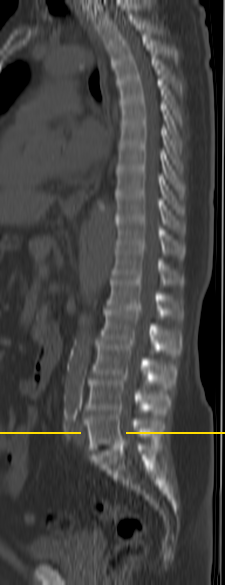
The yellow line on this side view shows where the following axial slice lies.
The line crosses the L5 vertebral body.
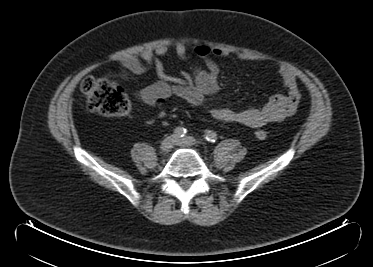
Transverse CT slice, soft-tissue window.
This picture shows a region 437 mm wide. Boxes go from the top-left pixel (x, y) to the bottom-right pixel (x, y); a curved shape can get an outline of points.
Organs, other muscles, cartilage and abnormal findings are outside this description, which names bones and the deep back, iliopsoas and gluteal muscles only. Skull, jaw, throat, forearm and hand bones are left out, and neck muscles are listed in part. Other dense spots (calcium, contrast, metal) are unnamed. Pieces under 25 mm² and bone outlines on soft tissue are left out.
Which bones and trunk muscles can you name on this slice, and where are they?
| Structure | Location |
|---|---|
| L5 vertebra | outline (177, 150) (194, 151) (212, 174) (223, 178) (203, 179) (203, 191) (189, 199) (187, 212) (181, 210) (181, 200) (166, 190) (172, 182) (187, 192) (195, 182) (203, 178) (201, 173) (187, 176) (166, 173) (159, 179) (153, 179) (162, 172) |
| left ilium | outline (291, 149) (293, 154) (286, 165) (238, 200) (236, 193) (243, 179) (267, 168) |
| right ilium | outline (76, 147) (102, 168) (129, 180) (137, 194) (134, 203) (110, 181) (77, 159) (74, 152) |
| left deep back muscles | (192, 194) to (231, 224) |
| right deep back muscles | (141, 191) to (180, 223) |
| right gluteus medius | outline (82, 167) (86, 167) (104, 178) (112, 185) (113, 189) (101, 186) (89, 179) (82, 172) |
| left psoas | (213, 140) to (243, 168) |
| right psoas | (132, 144) to (157, 170) |
| right iliopsoas | (108, 166) to (123, 174) |